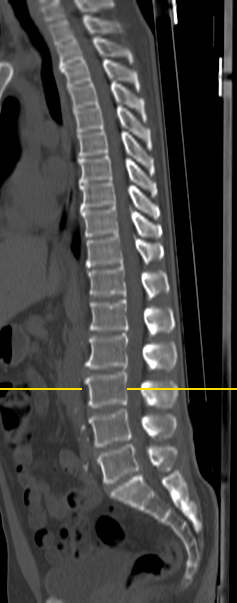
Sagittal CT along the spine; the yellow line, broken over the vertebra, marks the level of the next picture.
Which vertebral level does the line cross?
The line runs through the body of L3.
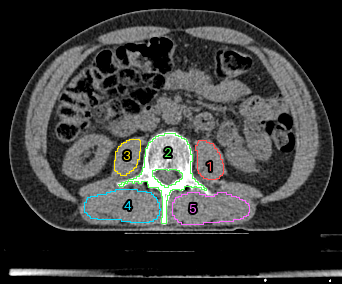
CT, axial slice, soft-tissue window.
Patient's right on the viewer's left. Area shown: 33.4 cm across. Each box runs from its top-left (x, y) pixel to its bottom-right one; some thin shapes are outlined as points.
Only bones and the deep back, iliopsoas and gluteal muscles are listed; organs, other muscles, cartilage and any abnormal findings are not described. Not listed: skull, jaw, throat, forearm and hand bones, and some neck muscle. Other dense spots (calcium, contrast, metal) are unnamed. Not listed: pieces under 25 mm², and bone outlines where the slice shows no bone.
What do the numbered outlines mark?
1: left psoas
2: L3 vertebra
3: right psoas
4: right deep back muscles
5: left deep back muscles